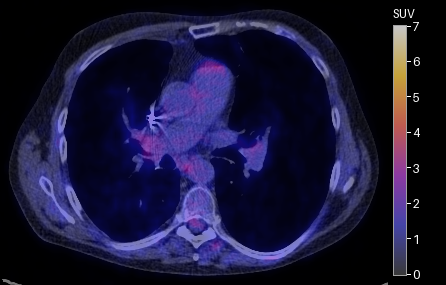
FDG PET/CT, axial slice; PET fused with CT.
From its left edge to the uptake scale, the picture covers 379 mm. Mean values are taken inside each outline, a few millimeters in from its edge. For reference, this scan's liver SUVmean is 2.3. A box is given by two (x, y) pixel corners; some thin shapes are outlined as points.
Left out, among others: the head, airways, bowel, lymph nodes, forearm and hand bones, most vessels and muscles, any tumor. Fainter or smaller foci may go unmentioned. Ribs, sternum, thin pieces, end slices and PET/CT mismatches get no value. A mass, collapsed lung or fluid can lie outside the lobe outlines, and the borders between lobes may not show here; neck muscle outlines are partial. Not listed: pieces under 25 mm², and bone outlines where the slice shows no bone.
The slice passes through the chest.
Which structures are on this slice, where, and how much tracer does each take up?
| Structure | Location | Uptake |
|---|---|---|
| lower lobe of the left lung | (211, 144)-(334, 251) | mean SUV 0.4, well below the liver |
| lower lobe of the right lung | (132, 170)-(178, 239) | mean SUV 0.7, well below the liver |
| upper lobe of the left lung | (196, 30)-(334, 151) | mean SUV 0.3, well below the liver |
| upper lobe of the right lung | (65, 41)-(170, 240) | mean SUV 0.4, well below the liver |
| aorta | (161, 83)-(194, 116) and (188, 158)-(214, 183) | mean SUV 1.6, below the liver |
| pulmonary artery | (158, 67)-(230, 153) and (248, 146)-(266, 169) | mean SUV 1.6, below the liver |
| left paraspinal muscles | (202, 243)-(241, 263) | mean SUV 1.3 |
| right paraspinal muscles | (153, 238)-(190, 257) | mean SUV 1.1 |
| left scapula | (344, 178)-(352, 190) | - |
| right scapula | outline (41, 177) (51, 182) (57, 203) (73, 218) (73, 222) (63, 215) (54, 200) (42, 188) (39, 182) | - |
| sternum | (189, 23)-(218, 37) | - |
| vertebrae (parts of three levels) | (181, 187)-(215, 223) and (179, 226)-(187, 231) and (176, 229)-(215, 246) and (204, 229)-(214, 234) and (193, 254)-(198, 259) | mean SUV 1.6 |
| right ribs | (79, 46)-(109, 71) and (59, 109)-(66, 133) and (61, 138)-(66, 163) and (67, 186)-(83, 220) and outline (177, 215) (180, 216) (179, 223) (151, 244) (137, 248) (118, 248) (113, 245) (135, 243) (152, 236) (167, 228) | - |
| left ribs | (275, 27)-(294, 37) and (313, 57)-(327, 79) and (332, 109)-(338, 129) and (330, 161)-(338, 191) and outline (217, 218) (220, 228) (227, 236) (258, 252) (281, 251) (302, 235) (306, 236) (283, 256) (254, 257) (242, 252) (218, 234) (214, 227) | - |